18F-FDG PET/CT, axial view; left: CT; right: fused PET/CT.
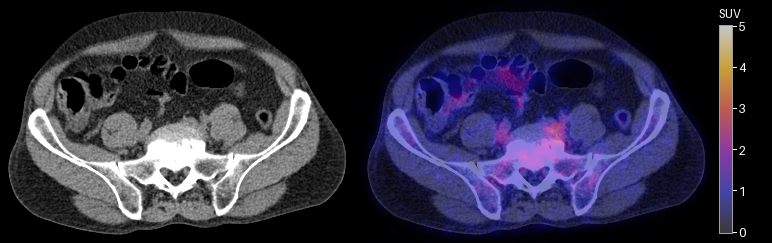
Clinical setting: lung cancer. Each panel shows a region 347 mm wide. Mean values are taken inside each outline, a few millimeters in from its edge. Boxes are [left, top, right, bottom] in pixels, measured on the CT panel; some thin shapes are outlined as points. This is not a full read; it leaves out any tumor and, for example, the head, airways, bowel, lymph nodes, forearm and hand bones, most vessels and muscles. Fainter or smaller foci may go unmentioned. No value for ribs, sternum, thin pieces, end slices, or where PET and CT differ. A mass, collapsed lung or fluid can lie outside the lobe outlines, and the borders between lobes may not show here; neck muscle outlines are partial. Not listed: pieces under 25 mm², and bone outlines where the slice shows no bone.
Pelvic level.
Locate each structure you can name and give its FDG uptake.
Structures:
Left iliac artery: [200, 115, 209, 123]
Right iliac artery: [140, 120, 150, 129]
Left iliac vein: [182, 118, 205, 135]
Right iliac vein: [137, 129, 149, 142]
Left paraspinal muscles: [180, 189, 209, 217]; mean SUV 0.6
Right paraspinal muscles: [145, 193, 172, 220]; mean SUV 0.6
Left gluteus maximus: [236, 184, 286, 214]; mean SUV 0.6
Right gluteus maximus: [71, 195, 119, 222]; mean SUV 0.6
Left gluteus medius: outline 313,116 318,135 310,159 269,185 243,188 247,176 271,156 290,146; mean SUV 0.7
Right gluteus medius: outline 29,140 59,160 107,184 112,190 112,199 96,199 54,179 34,162 28,148; mean SUV 0.7
Left iliopsoas muscle: [210, 98, 289, 151]; mean SUV 0.7
Right iliopsoas muscle: [56, 113, 136, 160]; mean SUV 0.8
Left iliac bone: outline 294,89 309,96 306,122 292,140 247,170 239,183 235,202 227,211 217,214 213,205 213,184 226,174 234,155 261,152 282,134 290,115; mean SUV 1.1
Right iliac bone: outline 37,107 44,109 53,131 69,152 82,160 113,161 116,164 125,179 141,193 139,219 126,216 120,209 116,193 101,175 51,151 37,139 28,125 29,116; mean SUV 1.1
Sacrum: [119, 138, 232, 197]; mean SUV 1.5